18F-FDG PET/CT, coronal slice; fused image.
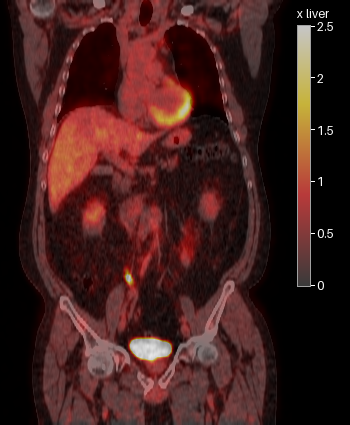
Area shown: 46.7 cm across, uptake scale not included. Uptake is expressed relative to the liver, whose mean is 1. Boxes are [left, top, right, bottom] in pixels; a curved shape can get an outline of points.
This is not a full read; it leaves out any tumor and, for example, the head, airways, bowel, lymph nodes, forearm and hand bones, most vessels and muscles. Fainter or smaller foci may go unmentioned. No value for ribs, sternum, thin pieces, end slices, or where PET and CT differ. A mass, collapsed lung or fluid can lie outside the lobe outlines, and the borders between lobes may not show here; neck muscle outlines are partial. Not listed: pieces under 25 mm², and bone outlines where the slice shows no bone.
The plane lies in the middle of the trunk.
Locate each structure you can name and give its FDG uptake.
[{"structure": "urinary bladder", "location": "[132, 344, 168, 361]", "uptake": "peak over 2.5 x liver, where the scale ends"}, {"structure": "left kidney", "location": "[198, 191, 219, 221]"}, {"structure": "right kidney", "location": "[83, 203, 105, 236]", "uptake": "mean uptake 0.8 times the liver's"}, {"structure": "liver", "location": "[48, 106, 162, 211] and [133, 159, 136, 161]", "uptake": "here 1.0 times the whole liver's mean"}, {"structure": "left lower lobe", "location": "[192, 109, 226, 121]"}, {"structure": "right lower lobe", "location": "outline 78,97 92,97 97,102 94,102 93,105 75,105 69,111 64,111 63,115 58,118 59,112 66,103 69,103 70,100 77,100"}, {"structure": "right middle lobe", "location": "[66, 72, 116, 102]", "uptake": "mean uptake 0.2 times the liver's"}, {"structure": "left upper lobe", "location": "[165, 25, 222, 111]", "uptake": "mean uptake 0.2 times the liver's"}, {"structure": "right upper lobe", "location": "[70, 22, 118, 74]", "uptake": "mean uptake 0.2 times the liver's"}, {"structure": "pancreas", "location": "[120, 175, 130, 193] and [168, 156, 177, 171]"}, {"structure": "stomach", "location": "[161, 128, 191, 149]", "uptake": "mean uptake 0.7 times the liver's"}, {"structure": "left thyroid lobe", "location": "[151, 0, 159, 21]"}, {"structure": "right thyroid lobe", "location": "[132, 0, 138, 21]"}, {"structure": "myocardium", "location": "outline 166,84 176,84 177,87 183,87 189,97 189,118 183,124 178,124 177,127 156,127 155,124 151,124 148,118 149,109 157,122 175,122 182,115 183,103 180,94 173,93 172,90 162,90 162,87 165,87", "uptake": "mean uptake 1.5 times the liver's"}, {"structure": "right atrium", "location": "[116, 81, 145, 121]", "uptake": "mean uptake 0.6 times the liver's"}, {"structure": "left ventricle", "location": "[148, 91, 182, 121]", "uptake": "mean uptake 1.0 times the liver's"}, {"structure": "aorta", "location": "[127, 44, 155, 93] and [151, 234, 157, 249]", "uptake": "mean uptake 0.7 times the liver's"}, {"structure": "left external iliac artery", "location": "[181, 316, 185, 324]"}, {"structure": "right common iliac artery", "location": "[141, 253, 150, 274]"}, {"structure": "right iliac artery", "location": "[120, 306, 125, 318]"}, {"structure": "left external iliac or femoral vein", "location": "[181, 325, 189, 336]"}, {"structure": "right external iliac vein", "location": "[118, 319, 125, 333]"}, {"structure": "inferior vena cava", "location": "[137, 237, 140, 252]"}, {"structure": "portal and splenic vein", "location": "[103, 150, 134, 174] and [161, 162, 166, 168]", "uptake": "mean uptake 0.7 times the liver's"}, {"structure": "pulmonary artery", "location": "[146, 62, 160, 77]", "uptake": "mean uptake 0.8 times the liver's"}, {"structure": "left gluteus medius", "location": "[233, 297, 251, 333]", "uptake": "mean uptake 0.4 times the liver's"}, {"structure": "right gluteus medius", "location": "[51, 316, 64, 349]", "uptake": "mean uptake 0.4 times the liver's"}, {"structure": "left gluteus minimus", "location": "[222, 300, 238, 340]", "uptake": "mean uptake 0.3 times the liver's"}, {"structure": "right gluteus minimus", "location": "[61, 312, 77, 355]", "uptake": "mean uptake 0.4 times the liver's"}, {"structure": "left iliopsoas", "location": "[181, 287, 221, 333] and [214, 350, 230, 386]", "uptake": "mean uptake 0.3 times the liver's"}, {"structure": "right iliopsoas", "location": "outline 113,291 120,291 120,311 112,334 112,340 109,343 105,343 96,331 92,330 83,321 76,309 82,309 92,319 98,319 101,322 105,318 107,303 and [82, 375, 95, 396]", "uptake": "mean uptake 0.4 times the liver's"}, {"structure": "left hip bone", "location": "outline 226,281 232,281 233,290 221,309 216,333 213,336 204,337 204,340 199,344 199,352 191,361 184,361 183,358 179,358 175,362 174,371 164,390 164,387 160,386 159,383 161,375 164,375 171,365 181,344 186,344 190,337 200,337 201,334 205,333 207,322 220,302", "uptake": "mean uptake 0.3 times the liver's"}, {"structure": "right ilium and acetabulum", "location": "outline 60,297 68,297 79,318 99,337 100,341 109,341 110,344 115,344 116,347 122,347 123,350 126,350 129,356 129,365 124,365 123,368 117,371 116,362 110,361 105,355 98,355 97,352 94,355 87,355 83,334 78,330 68,312 60,308", "uptake": "mean uptake 0.4 times the liver's"}, {"structure": "right pubic bone", "location": "[138, 372, 153, 393]"}, {"structure": "left clavicle", "location": "[182, 6, 192, 15]"}, {"structure": "right clavicle", "location": "[94, 0, 104, 8]"}, {"structure": "left femur", "location": "[198, 344, 217, 365]", "uptake": "mean uptake 0.1 times the liver's"}, {"structure": "right femur", "location": "[88, 353, 112, 374]", "uptake": "mean uptake 0.2 times the liver's"}, {"structure": "right humerus", "location": "[30, 0, 54, 18]", "uptake": "mean uptake 0.1 times the liver's"}, {"structure": "right ribs", "location": "[101, 19, 111, 21] and [83, 28, 93, 33] and [73, 41, 78, 46] and [67, 56, 71, 61] and [63, 72, 67, 80] and [59, 87, 63, 96] and [56, 106, 59, 115] and [50, 125, 54, 133] and [42, 150, 47, 161] and [42, 181, 45, 190]"}, {"structure": "left ribs", "location": "[178, 22, 186, 27] and [197, 28, 204, 36] and [211, 47, 214, 52] and [216, 62, 221, 68] and [219, 78, 223, 86] and [222, 94, 226, 102] and [226, 112, 231, 121] and [234, 131, 238, 140] and [243, 156, 246, 165] and [248, 181, 251, 186]"}]
Further areas of uptake in the abdomen or pelvis: [126, 275, 131, 280]; peak over 2.5 x liver, where the scale ends.